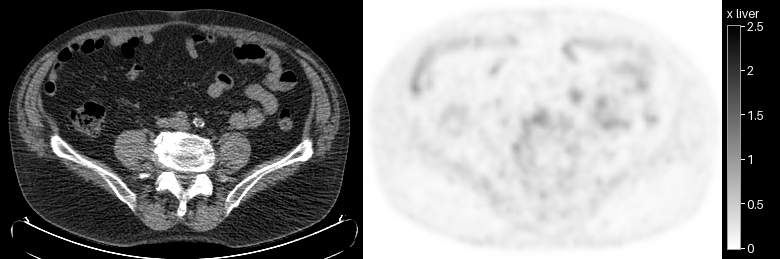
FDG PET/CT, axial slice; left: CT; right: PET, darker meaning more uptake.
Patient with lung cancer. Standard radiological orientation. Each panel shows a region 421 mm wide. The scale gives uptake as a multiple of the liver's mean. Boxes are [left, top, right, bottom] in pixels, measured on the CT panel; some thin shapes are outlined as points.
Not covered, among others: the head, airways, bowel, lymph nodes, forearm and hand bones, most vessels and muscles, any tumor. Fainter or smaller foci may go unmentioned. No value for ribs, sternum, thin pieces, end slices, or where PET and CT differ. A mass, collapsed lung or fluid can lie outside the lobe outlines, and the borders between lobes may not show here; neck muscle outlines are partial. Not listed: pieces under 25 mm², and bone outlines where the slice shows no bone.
Level of the iliac crests.
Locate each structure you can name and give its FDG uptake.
[{"structure": "left common iliac artery", "location": "[192, 118, 204, 127]"}, {"structure": "right common iliac artery", "location": "[174, 111, 186, 122]"}, {"structure": "left common iliac vein", "location": "[174, 122, 189, 129]"}, {"structure": "right common iliac vein", "location": "[157, 118, 174, 127]"}, {"structure": "left deep back muscles", "location": "[189, 195, 223, 228]", "uptake": "mean uptake 0.2 times the liver's"}, {"structure": "right deep back muscles", "location": "[137, 187, 175, 228]", "uptake": "mean uptake 0.2 times the liver's"}, {"structure": "left gluteus medius", "location": "outline 294,164 299,167 294,176 247,196 263,178"}, {"structure": "right gluteus medius", "location": "outline 64,162 93,171 105,181 111,191 105,192 69,172 64,168", "uptake": "mean uptake 0.2 times the liver's"}, {"structure": "left psoas", "location": "[219, 133, 248, 169]", "uptake": "mean uptake 0.2 times the liver's"}, {"structure": "right psoas", "location": "[115, 131, 148, 168]", "uptake": "mean uptake 0.2 times the liver's"}, {"structure": "left ilium", "location": "outline 306,140 311,143 311,154 307,159 295,161 265,174 227,214 227,197 237,185 259,170 282,160", "uptake": "mean uptake 0.3 times the liver's"}, {"structure": "right ilium", "location": "outline 54,136 83,159 118,178 135,197 133,209 93,169 59,156 51,144", "uptake": "mean uptake 0.3 times the liver's"}, {"structure": "vertebrae (parts of two levels)", "location": "[155, 133, 213, 171] and [155, 172, 173, 190] and [140, 174, 148, 178] and [197, 174, 211, 194] and outline 170,179 176,181 181,196 196,181 205,187 206,193 200,192 189,198 185,202 184,213 178,215 180,200 169,189 162,189 164,183"}]